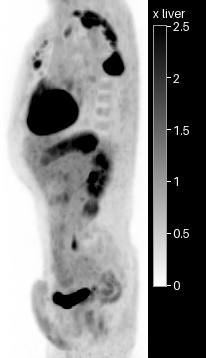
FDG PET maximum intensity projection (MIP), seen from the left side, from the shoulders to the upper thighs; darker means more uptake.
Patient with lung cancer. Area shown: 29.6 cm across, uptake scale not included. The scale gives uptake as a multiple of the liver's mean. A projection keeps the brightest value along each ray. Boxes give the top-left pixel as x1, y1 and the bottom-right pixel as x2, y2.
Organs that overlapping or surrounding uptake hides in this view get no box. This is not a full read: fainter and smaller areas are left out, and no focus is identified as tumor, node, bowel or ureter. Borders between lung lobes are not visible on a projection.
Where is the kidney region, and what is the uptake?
At x1=78 y1=142 x2=116 y2=205; peak above 2.5 times the liver's mean, the top of the scale.
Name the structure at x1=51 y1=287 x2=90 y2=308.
Urinary bladder, peak above 2.5 times the liver's mean, the top of the scale.
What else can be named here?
Heart: x1=24 y1=77 x2=82 y2=138; peak above 2.5 times the liver's mean, the top of the scale
Stomach: x1=27 y1=133 x2=100 y2=195; peak above 2.5 times the liver's mean, the top of the scale
There is a focus of increased uptake at the level of the chest (peak above 2.5 times the liver's mean, the top of the scale), at x1=102 y1=50 x2=125 y2=74. Increased uptake at the level of the chest covers x1=80 y1=9 x2=117 y2=42 (peak above 2.5 times the liver's mean, the top of the scale). There is a focus of increased uptake at the level of the chest (peak above 2.5 times the liver's mean, the top of the scale), at x1=32 y1=60 x2=41 y2=70. A focus of increased uptake lies at the level of the chest, at x1=71 y1=9 x2=81 y2=17; peak above 2.5 times the liver's mean, the top of the scale. There is a focus of increased uptake at the level of the chest (peak uptake 2.3 times the liver's mean), at x1=110 y1=41 x2=118 y2=50. Focal uptake at the level of the chest, at x1=64 y1=28 x2=70 y2=37: peak uptake 1.9 times the liver's mean.
Further areas of uptake project over the abdomen or pelvis at x1=85 y1=204 x2=97 y2=213; peak uptake 2.2 times the liver's mean.